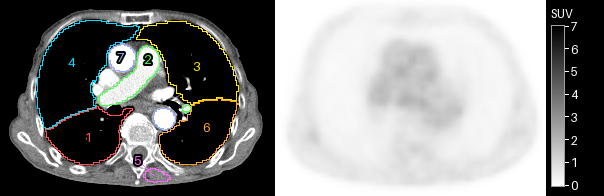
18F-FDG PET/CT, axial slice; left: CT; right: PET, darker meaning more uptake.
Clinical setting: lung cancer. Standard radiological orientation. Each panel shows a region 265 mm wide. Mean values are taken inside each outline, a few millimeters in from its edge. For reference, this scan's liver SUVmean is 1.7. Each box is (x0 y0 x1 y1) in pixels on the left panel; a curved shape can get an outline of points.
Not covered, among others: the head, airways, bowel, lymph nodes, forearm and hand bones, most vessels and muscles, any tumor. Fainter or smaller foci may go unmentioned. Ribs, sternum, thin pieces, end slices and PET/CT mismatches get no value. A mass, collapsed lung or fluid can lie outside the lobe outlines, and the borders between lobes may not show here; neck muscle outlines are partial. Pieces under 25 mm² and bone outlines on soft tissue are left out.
Chest.
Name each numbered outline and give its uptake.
1: right lower lobe, SUVmean about 0.4, well below the liver
2: pulmonary artery, SUVmean about 1.6, similar to the liver
3: left upper lobe, SUVmean about 0.3, well below the liver
4: right upper lobe, SUVmean about 0.3, well below the liver
5: left deep back muscles
6: left lower lobe, SUVmean about 0.3, well below the liver
7: aorta, SUVmean about 1.5, similar to the liver
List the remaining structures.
Right deep back muscles: (108 166 133 182); SUVmean about 0.8
Left scapula: (219 128 254 163)
Right scapula: (18 132 57 165)
Sternum: (122 13 152 24)
Vertebrae (parts of two levels): (122 114 156 165) and (133 166 144 177)
Right ribs: (48 18 75 42) and (31 78 36 99) and (36 117 42 136) and (107 144 124 164) and (50 148 61 164) and (71 166 86 173)
Left ribs: (202 26 224 48) and (234 68 241 80) and (239 95 244 107) and (231 117 236 134) and (154 145 182 173) and (207 148 223 167)